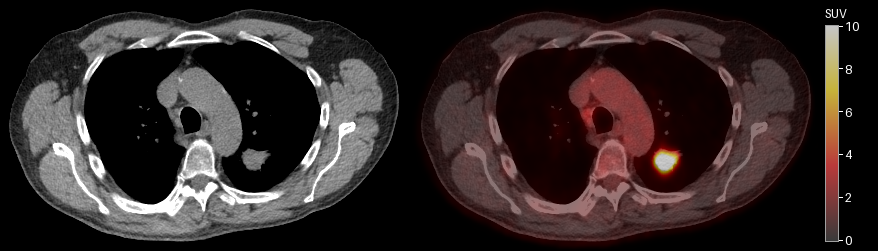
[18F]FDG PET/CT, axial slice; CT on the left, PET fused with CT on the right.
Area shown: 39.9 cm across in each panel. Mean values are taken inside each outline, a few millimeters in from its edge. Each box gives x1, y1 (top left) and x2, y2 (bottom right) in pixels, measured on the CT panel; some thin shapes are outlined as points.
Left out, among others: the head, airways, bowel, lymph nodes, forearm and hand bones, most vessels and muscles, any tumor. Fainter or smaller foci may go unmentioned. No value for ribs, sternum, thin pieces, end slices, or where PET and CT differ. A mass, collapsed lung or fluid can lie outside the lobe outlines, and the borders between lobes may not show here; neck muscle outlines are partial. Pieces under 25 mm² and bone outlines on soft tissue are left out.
Thoracic level.
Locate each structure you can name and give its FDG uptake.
Anatomy and uptake:
Left lower lobe: x1=223 y1=145 x2=308 y2=192; SUVmean about 0.7
Right lower lobe: x1=128 y1=162 x2=179 y2=202; SUVmean about 0.6
Left upper lobe: x1=195 y1=42 x2=319 y2=148; SUVmean about 0.5
Right upper lobe: x1=85 y1=49 x2=182 y2=192; SUVmean about 0.5
Aorta: x1=178 y1=68 x2=241 y2=156; SUVmean about 2.1
Left deep back muscles: x1=208 y1=197 x2=236 y2=217; SUVmean about 0.8
Right deep back muscles: x1=174 y1=200 x2=199 y2=224; SUVmean about 0.9
Left scapula: outline 346,122 354,123 353,130 342,136 336,160 319,177 314,187 313,198 305,200 311,193 320,172 336,155 339,126
Right scapula: outline 56,143 62,143 72,151 74,167 79,179 108,212 103,212 97,201 81,187 70,161 54,151 53,146
Sternum: x1=169 y1=31 x2=219 y2=46
Vertebrae (parts of two levels): x1=182 y1=141 x2=214 y2=177 and x1=206 y1=183 x2=213 y2=189 and x1=188 y1=185 x2=216 y2=208 and x1=183 y1=186 x2=192 y2=195 and x1=221 y1=195 x2=233 y2=203 and x1=168 y1=200 x2=182 y2=214; SUVmean about 2.0
Right ribs: x1=127 y1=40 x2=144 y2=49 and x1=83 y1=57 x2=101 y2=83 and x1=78 y1=116 x2=88 y2=145 and x1=90 y1=156 x2=104 y2=178 and outline 179,177 180,192 165,211 133,212 122,208 114,199 119,197 141,204 157,204 172,192
Left ribs: x1=250 y1=37 x2=279 y2=53 and x1=307 y1=68 x2=320 y2=86 and x1=320 y1=104 x2=328 y2=128 and x1=301 y1=142 x2=319 y2=168 and x1=222 y1=185 x2=278 y2=202
A focus of increased uptake lies in the left lung field, in or next to the left lower lobe, at x1=240 y1=149 x2=266 y2=174; peak over SUV 10, where the scale ends.